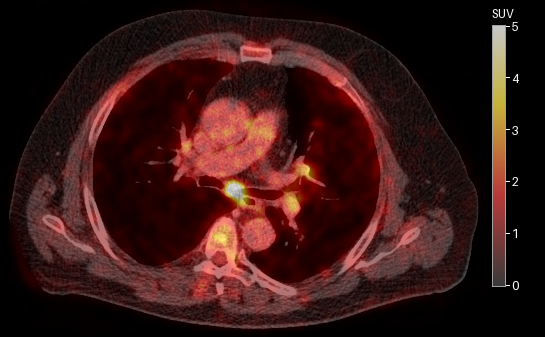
18F-FDG PET/CT, transverse slice; fused image.
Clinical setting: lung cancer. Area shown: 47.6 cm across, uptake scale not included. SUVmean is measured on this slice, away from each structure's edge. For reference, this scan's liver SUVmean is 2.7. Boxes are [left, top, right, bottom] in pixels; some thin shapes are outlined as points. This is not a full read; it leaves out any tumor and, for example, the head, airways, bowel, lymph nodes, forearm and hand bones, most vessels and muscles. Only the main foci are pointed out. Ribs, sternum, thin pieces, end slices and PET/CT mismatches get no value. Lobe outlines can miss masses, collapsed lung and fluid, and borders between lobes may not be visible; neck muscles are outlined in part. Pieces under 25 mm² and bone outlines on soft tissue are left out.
The slice passes through the chest.
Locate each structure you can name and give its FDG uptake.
Structures:
Left lower lobe: [250, 207, 357, 281]; SUVmean about 0.6, well below the liver
Right lower lobe: [115, 190, 234, 264]; SUVmean about 0.6, well below the liver
Left upper lobe: [286, 68, 378, 235]; SUVmean about 0.7, well below the liver
Right upper lobe: [93, 59, 231, 235]; SUVmean about 0.5, well below the liver
Aorta: [202, 99, 248, 144] and [242, 218, 275, 250]; SUVmean about 1.8, below the liver
Pulmonary artery: [195, 110, 277, 175] and outline 262,162 285,178 286,192 298,202 294,215 289,215 282,206 284,198 281,193 267,187 262,178; SUVmean about 1.9, below the liver
Left deep back muscles: [226, 279, 265, 304]; SUVmean about 0.9
Right deep back muscles: [165, 273, 214, 297]; SUVmean about 1.2
Left scapula: outline 414,228 418,229 418,235 408,243 398,246 391,252 367,266 358,268 355,267 359,262 368,262 380,253 387,252 388,249 391,251 396,247 404,234
Right scapula: outline 46,215 59,219 66,235 71,240 88,246 93,252 75,245 63,234 46,224 43,220
Sternum: [240, 46, 271, 62]
Vertebrae (parts of two levels): outline 222,218 229,219 234,225 237,239 235,266 248,271 252,283 246,284 232,275 216,277 206,270 195,270 196,265 204,261 218,268 229,263 225,250 218,249 209,258 206,254 210,231 and [216, 282, 223, 294]; SUVmean about 2.5
Right ribs: outline 113,98 111,109 104,119 97,140 90,144 90,131 95,119 107,101 110,99 112,101 and outline 85,188 88,188 97,208 109,249 117,258 112,257 105,249 93,229 85,204
Left ribs: [336, 78, 368, 117] and outline 373,224 375,224 374,232 365,249 338,274 350,251 and outline 240,250 263,274 291,287 294,292 281,294 262,286 255,280 250,268 238,259
A focus of increased uptake lies in the chest, near the midline, next to the right lower lobe, at [225, 181, 245, 202]; peak over SUV 5, where the scale ends.